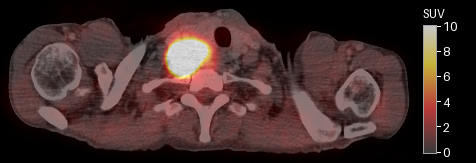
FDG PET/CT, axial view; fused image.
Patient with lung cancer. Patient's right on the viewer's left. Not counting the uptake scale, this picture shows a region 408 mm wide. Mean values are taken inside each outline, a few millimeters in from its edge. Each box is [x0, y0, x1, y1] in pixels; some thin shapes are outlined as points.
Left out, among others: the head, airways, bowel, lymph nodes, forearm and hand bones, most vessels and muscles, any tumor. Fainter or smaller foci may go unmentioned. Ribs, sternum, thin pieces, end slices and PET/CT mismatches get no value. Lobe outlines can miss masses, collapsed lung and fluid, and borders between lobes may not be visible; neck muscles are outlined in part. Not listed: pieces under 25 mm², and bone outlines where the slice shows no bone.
Lower neck and top of the chest.
[{"structure": "left thyroid lobe", "location": "[229, 27, 247, 57]"}, {"structure": "right thyroid lobe", "location": "[192, 22, 219, 42]"}, {"structure": "left deep back muscles", "location": "[211, 111, 238, 136]", "uptake": "SUVmean 0.9"}, {"structure": "right deep back muscles", "location": "[170, 109, 198, 134]", "uptake": "SUVmean 1.1"}, {"structure": "left clavicle", "location": "[293, 89, 339, 140]", "uptake": "SUVmean 0.8"}, {"structure": "right clavicle", "location": "outline 143,44 145,50 116,102 106,109 100,108 99,102 107,97 118,67", "uptake": "SUVmean 0.8"}, {"structure": "left humerus", "location": "[336, 69, 379, 119]", "uptake": "SUVmean 0.6"}, {"structure": "right humerus", "location": "[32, 43, 81, 99]", "uptake": "SUVmean 0.4"}, {"structure": "left scapula", "location": "[344, 120, 374, 138]", "uptake": "SUVmean 0.5"}, {"structure": "right scapula", "location": "[93, 65, 111, 101] and [38, 106, 66, 129] and [72, 85, 90, 97]", "uptake": "SUVmean 1.0"}, {"structure": "vertebrae (parts of two levels)", "location": "[190, 71, 221, 90] and outline 224,95 229,99 216,108 210,117 207,128 209,140 201,140 201,117 192,105 182,100 195,98 204,106 209,106 216,98 and [182, 95, 193, 99] and [167, 103, 181, 114] and [230, 103, 244, 114]", "uptake": "SUVmean 2.2"}, {"structure": "right ribs", "location": "[144, 74, 189, 91] and [154, 100, 170, 110]"}, {"structure": "left ribs", "location": "outline 224,72 233,76 247,76 253,81 269,86 269,93 264,93 245,80 230,80 226,83 224,81 and [247, 104, 254, 108]"}]
Focal uptake in the lower neck, right of the midline, next to the spine and the right thyroid lobe, at [164, 30, 216, 84]: peak above SUV 10, the top of the scale.